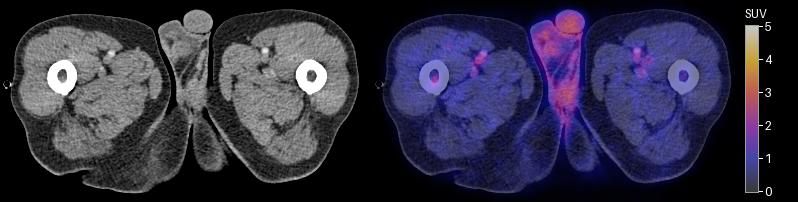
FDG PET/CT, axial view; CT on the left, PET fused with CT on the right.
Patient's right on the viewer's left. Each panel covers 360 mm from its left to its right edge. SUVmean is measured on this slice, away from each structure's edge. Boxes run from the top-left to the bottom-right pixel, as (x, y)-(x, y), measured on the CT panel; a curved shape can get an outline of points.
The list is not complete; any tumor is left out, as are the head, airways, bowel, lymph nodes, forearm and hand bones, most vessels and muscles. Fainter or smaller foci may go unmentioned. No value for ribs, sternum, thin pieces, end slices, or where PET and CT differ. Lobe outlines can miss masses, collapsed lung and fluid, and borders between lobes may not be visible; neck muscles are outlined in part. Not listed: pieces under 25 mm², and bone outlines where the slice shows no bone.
Level of the upper thighs, below the pelvic bones.
Structures:
Left gluteus maximus: (275, 127)-(307, 155); mean SUV 0.7
Right gluteus maximus: (57, 124)-(102, 155); mean SUV 0.6
Left femur: (296, 59)-(326, 93); mean SUV 0.8
Right femur: (47, 59)-(76, 94); mean SUV 1.0